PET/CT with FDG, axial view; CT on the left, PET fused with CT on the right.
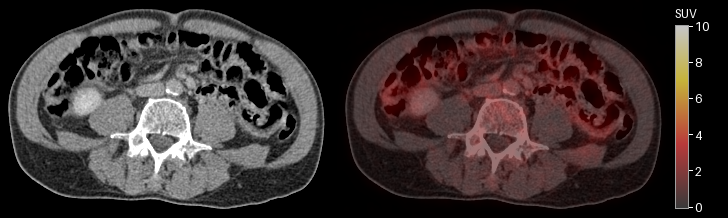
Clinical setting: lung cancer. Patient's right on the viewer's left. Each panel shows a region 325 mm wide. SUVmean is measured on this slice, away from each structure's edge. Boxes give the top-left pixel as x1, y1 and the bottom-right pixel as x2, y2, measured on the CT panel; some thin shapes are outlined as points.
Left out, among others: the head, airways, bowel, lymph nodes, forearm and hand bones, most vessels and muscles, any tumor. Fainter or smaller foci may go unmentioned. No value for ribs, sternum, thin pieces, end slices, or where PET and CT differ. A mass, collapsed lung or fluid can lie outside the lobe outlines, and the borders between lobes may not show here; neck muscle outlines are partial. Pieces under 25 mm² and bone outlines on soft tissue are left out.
Abdominal level.
Right kidney: x1=74 y1=88 x2=100 y2=115. The aorta is at x1=166 y1=79 x2=180 y2=92. IVC x1=137 y1=82 x2=163 y2=95: mean SUV 1.4. The left paraspinal muscles are at x1=163 y1=155 x2=227 y2=197, mean SUV 0.8. The right paraspinal muscles are at x1=91 y1=145 x2=151 y2=191, mean SUV 0.7. The left psoas muscle is at x1=197 y1=102 x2=233 y2=143, mean SUV 0.7. The right psoas muscle is at x1=89 y1=95 x2=134 y2=132, mean SUV 0.6. Vertebrae (parts of two levels), outline 149,99 179,102 187,113 191,138 210,148 200,149 191,157 184,152 182,158 171,152 163,158 156,172 154,156 147,146 129,155 129,142 111,136 133,132 and x1=141 y1=150 x2=147 y2=154, mean SUV 1.5.